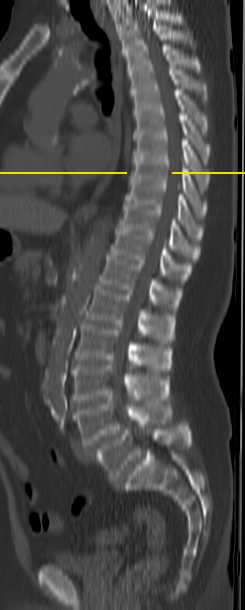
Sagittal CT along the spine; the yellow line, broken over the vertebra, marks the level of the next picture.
The line crosses the T8 vertebral body.
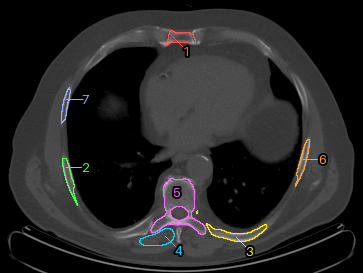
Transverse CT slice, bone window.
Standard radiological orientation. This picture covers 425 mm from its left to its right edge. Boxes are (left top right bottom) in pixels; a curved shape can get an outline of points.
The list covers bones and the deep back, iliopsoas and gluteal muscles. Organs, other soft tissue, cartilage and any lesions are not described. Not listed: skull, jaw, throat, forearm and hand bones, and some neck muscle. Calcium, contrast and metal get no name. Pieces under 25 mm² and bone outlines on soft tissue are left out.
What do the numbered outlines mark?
1: sternum
2: right 7th rib
3: left 8th rib
4: right deep back muscles
5: T8 vertebra
6: left 7th rib
7: right 6th rib
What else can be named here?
Part of T7: (176 227 180 242)
Left 5th rib: (266 52 271 56)
Left 6th rib: (293 76 307 110)
Right 5th rib: (85 44 107 68)
Right 8th rib: (118 215 153 237)
Left deep back muscles: (183 229 218 250)